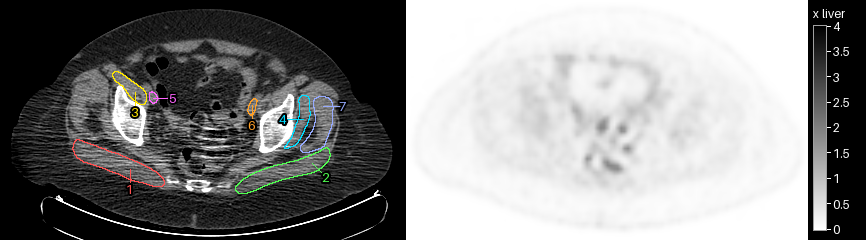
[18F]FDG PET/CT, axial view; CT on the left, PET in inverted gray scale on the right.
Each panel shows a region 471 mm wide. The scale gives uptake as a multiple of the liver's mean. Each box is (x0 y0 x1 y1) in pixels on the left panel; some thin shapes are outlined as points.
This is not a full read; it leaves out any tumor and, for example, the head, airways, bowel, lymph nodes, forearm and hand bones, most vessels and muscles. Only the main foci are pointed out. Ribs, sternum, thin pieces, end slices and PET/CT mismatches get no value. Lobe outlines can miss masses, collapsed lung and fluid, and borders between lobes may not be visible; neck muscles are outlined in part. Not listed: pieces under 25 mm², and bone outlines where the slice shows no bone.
Pelvis.
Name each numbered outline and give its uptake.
1: right gluteus maximus, mean uptake 0.3 times the liver's
2: left gluteus maximus, mean uptake 0.3 times the liver's
3: right iliopsoas, mean uptake 0.4 times the liver's
4: left gluteus minimus, mean uptake 0.3 times the liver's
5: right external iliac or femoral vein
6: left external iliac or femoral vein
7: left gluteus medius, mean uptake 0.2 times the liver's
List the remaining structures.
Left external iliac or femoral artery: (255 93 261 99)
Right external iliac or femoral artery: (143 84 150 91)
Right gluteus medius: (68 83 94 138); mean uptake 0.3 times the liver's
Right gluteus minimus: (93 85 118 137); mean uptake 0.3 times the liver's
Left iliopsoas: (257 79 298 111); mean uptake 0.2 times the liver's
Left ilium and acetabulum: (260 94 293 152); mean uptake 0.5 times the liver's
Right ilium and acetabulum: (113 86 145 145); mean uptake 0.7 times the liver's
Sacrum: (185 180 211 191) and (167 177 178 182) and (217 182 229 187)